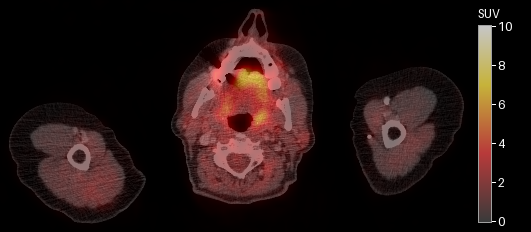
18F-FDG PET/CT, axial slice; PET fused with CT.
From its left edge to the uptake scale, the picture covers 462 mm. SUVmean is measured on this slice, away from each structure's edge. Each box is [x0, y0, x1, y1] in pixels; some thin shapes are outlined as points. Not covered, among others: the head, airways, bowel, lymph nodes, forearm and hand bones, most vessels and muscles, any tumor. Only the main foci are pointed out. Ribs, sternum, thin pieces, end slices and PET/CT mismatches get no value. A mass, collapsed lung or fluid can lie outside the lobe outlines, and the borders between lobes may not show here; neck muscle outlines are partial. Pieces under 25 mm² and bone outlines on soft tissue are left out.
Level of the middle cervical spine.
Structures:
Left humerus: [382, 118, 405, 148]; SUVmean about 0.5
Right humerus: [68, 144, 90, 170]; SUVmean about 0.8
Cervical vertebra: [213, 139, 263, 178]
An area of increased uptake lies at the level of the middle of the neck, over 4 cm in front of the spine, near the midline, covering [216, 66, 276, 130]; peak SUV 6.7 in this picture. There is a focus of increased uptake at the level of the middle of the neck, over 4 cm in front of the spine (peak SUV 3.9 in this picture), at [213, 67, 220, 86].